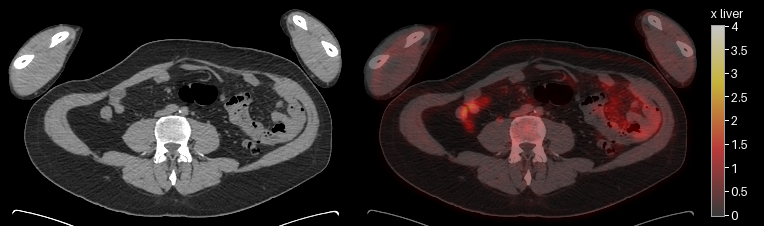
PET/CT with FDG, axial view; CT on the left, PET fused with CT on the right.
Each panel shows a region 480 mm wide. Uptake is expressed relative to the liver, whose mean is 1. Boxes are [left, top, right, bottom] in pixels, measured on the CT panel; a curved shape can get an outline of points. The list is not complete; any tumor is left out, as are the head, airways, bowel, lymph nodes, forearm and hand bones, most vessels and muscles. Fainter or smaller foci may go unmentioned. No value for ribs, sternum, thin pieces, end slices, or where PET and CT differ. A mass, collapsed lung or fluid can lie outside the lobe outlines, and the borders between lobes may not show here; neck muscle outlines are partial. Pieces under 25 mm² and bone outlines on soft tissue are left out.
The slice passes through the abdomen.
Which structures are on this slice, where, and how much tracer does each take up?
Left common iliac artery: [179, 107, 188, 114]. Right common iliac artery at [165, 104, 178, 112]. Right common iliac vein at [156, 110, 164, 115]. Left paraspinal muscles [179, 160, 218, 192]: about 0.2 x liver. The right paraspinal muscles are at [124, 160, 168, 192], about 0.2 x liver. Left psoas muscle, [191, 121, 217, 152], about 0.2 x liver. Right psoas muscle, [126, 120, 154, 151], about 0.2 x liver. The vertebrae (parts of two levels) are at [153, 116, 191, 161] and [159, 155, 166, 161] and [178, 155, 186, 161] and [170, 170, 175, 183], about 0.8 x liver.